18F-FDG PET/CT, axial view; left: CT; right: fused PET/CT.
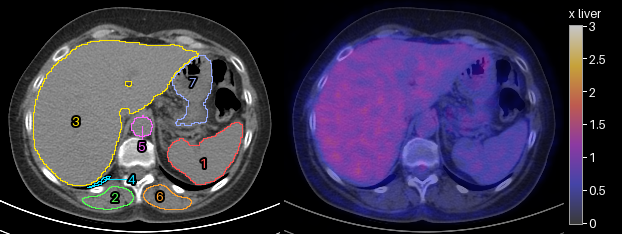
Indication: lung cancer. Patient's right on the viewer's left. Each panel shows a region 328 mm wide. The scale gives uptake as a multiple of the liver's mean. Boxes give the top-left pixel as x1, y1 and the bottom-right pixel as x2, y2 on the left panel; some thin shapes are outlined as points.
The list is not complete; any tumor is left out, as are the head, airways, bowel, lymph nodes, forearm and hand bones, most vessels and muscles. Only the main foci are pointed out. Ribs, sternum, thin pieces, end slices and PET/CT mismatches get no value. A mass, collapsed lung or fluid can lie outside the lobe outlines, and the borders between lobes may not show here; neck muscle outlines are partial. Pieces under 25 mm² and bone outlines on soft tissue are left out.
Lower chest and upper abdomen.
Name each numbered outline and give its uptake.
1: spleen, mean uptake 0.7 times the liver's
2: right deep back muscles, mean uptake 0.4 times the liver's
3: liver, mean uptake on this slice 1.0 times the whole liver's mean
4: right lower lobe
5: aorta, mean uptake 0.8 times the liver's
6: left deep back muscles, mean uptake 0.3 times the liver's
7: stomach, mean uptake 0.8 times the liver's
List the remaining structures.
Left adrenal gland: x1=158 y1=130 x2=164 y2=146
Left lower lobe: x1=165 y1=173 x2=211 y2=189
Inferior vena cava: x1=120 y1=109 x2=128 y2=116
Vertebra: outline 147,176 151,176 152,181 146,183 141,188 139,194 140,200 137,201 134,189 129,185 125,185 124,182 128,178 132,178 138,182
Right ribs: x1=53 y1=47 x2=67 y2=60 and x1=33 y1=76 x2=42 y2=89 and x1=26 y1=113 x2=30 y2=131 and x1=43 y1=169 x2=57 y2=183 and x1=91 y1=187 x2=102 y2=192
Left ribs: x1=232 y1=58 x2=243 y2=71 and x1=245 y1=91 x2=251 y2=104 and x1=244 y1=131 x2=251 y2=148 and x1=211 y1=179 x2=226 y2=191 and x1=172 y1=185 x2=183 y2=192